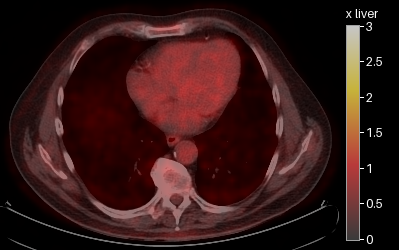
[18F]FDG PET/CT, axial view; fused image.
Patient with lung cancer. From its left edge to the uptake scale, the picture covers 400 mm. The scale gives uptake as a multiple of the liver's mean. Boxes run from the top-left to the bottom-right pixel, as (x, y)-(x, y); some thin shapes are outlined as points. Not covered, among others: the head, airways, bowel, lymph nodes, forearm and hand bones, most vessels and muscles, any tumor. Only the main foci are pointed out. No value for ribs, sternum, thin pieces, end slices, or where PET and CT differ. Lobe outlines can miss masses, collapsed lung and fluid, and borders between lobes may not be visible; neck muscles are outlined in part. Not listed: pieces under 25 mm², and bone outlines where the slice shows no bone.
Chest.
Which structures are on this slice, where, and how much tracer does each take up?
Lower lobe of the left lung, (195, 109)-(276, 204), about 0.3 x liver. The lower lobe of the right lung is at (63, 109)-(167, 208), about 0.3 x liver. The middle lobe of the right lung is at (63, 36)-(153, 118), about 0.3 x liver. Upper lobe of the left lung, (224, 35)-(274, 115), about 0.2 x liver. The heart muscle is at outline (212, 42) (224, 42) (235, 51) (240, 73) (229, 102) (218, 115) (206, 121) (204, 118) (220, 101) (228, 87) (232, 73) (229, 55) (220, 48) (209, 50) (201, 60) (193, 81) (176, 89) (175, 87) (195, 55), about 0.7 x liver. The left atrium is at (159, 102)-(202, 132), about 0.8 x liver. Right atrium (126, 71)-(167, 117): about 0.7 x liver. Left ventricle, (175, 49)-(231, 117), about 0.8 x liver. Right ventricle, (146, 41)-(205, 90), about 0.8 x liver. Aorta, (174, 140)-(197, 163), about 0.8 x liver. Left paraspinal muscles, (181, 210)-(217, 227), about 0.3 x liver. Right paraspinal muscles (138, 213)-(173, 227): about 0.3 x liver. Left scapula at (279, 131)-(311, 174). Right scapula at (39, 145)-(66, 179). The sternum is at (146, 25)-(183, 37). Vertebrae (parts of two levels) at outline (163, 162) (173, 162) (185, 169) (189, 178) (188, 184) (183, 173) (175, 167) (164, 170) (162, 182) (178, 189) (187, 188) (189, 203) (179, 207) (184, 197) (179, 192) (173, 192) (168, 200) (174, 207) (164, 206) (162, 212) (154, 218) (151, 214) (163, 200) (163, 190) (158, 186) (156, 172) and (173, 207)-(184, 222). Right ribs: (70, 47)-(84, 72) and (58, 88)-(62, 106) and (56, 119)-(63, 136) and (64, 154)-(73, 172) and outline (157, 192) (160, 194) (160, 199) (150, 210) (132, 217) (111, 216) (94, 203) (97, 202) (113, 210) (129, 211) (147, 205). Left ribs: (253, 49)-(267, 76) and (273, 86)-(279, 105) and (276, 118)-(282, 137) and (265, 155)-(277, 181) and outline (192, 190) (207, 203) (235, 208) (223, 212) (205, 210) (191, 197).